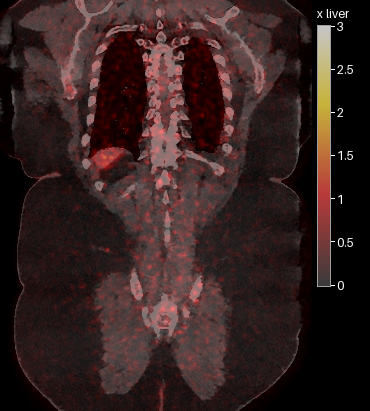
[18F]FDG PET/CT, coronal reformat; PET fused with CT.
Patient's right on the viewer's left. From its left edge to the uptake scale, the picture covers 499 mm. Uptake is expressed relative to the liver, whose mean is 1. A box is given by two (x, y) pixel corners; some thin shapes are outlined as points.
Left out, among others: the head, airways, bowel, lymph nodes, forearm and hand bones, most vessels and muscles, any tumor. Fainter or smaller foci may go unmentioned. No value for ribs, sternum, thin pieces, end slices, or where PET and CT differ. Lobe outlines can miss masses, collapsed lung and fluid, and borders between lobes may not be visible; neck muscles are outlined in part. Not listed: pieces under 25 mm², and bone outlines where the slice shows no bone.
The plane lies in the back part of the trunk.
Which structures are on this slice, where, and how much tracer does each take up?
[{"structure": "liver", "location": "(93, 147)-(120, 168)", "uptake": "here 0.9 times the whole liver's mean"}, {"structure": "lower lobe of the left lung", "location": "(182, 51)-(223, 149)", "uptake": "about 0.3 x liver"}, {"structure": "lower lobe of the right lung", "location": "(90, 59)-(145, 156)", "uptake": "about 0.3 x liver"}, {"structure": "upper lobe of the left lung", "location": "(187, 36)-(214, 63)"}, {"structure": "upper lobe of the right lung", "location": "(100, 30)-(141, 81)", "uptake": "about 0.3 x liver"}, {"structure": "left paraspinal muscles", "location": "(169, 160)-(213, 301) and (162, 0)-(182, 35)", "uptake": "about 0.3 x liver"}, {"structure": "right paraspinal muscles", "location": "(120, 175)-(163, 305) and (135, 0)-(156, 36)", "uptake": "about 0.3 x liver"}, {"structure": "left gluteus maximus", "location": "(176, 286)-(223, 394)", "uptake": "about 0.2 x liver"}, {"structure": "right gluteus maximus", "location": "(98, 274)-(147, 390)", "uptake": "about 0.2 x liver"}, {"structure": "left iliac bone", "location": "(190, 274)-(201, 299)", "uptake": "about 0.5 x liver"}, {"structure": "right iliac bone", "location": "(130, 271)-(141, 299)", "uptake": "about 0.4 x liver"}, {"structure": "sacrum and coccyx", "location": "(141, 294)-(177, 336) and (182, 307)-(188, 316)", "uptake": "about 0.5 x liver"}, {"structure": "left scapula", "location": "outline (233, 5) (237, 6) (237, 13) (231, 15) (225, 21) (225, 25) (229, 30) (237, 31) (238, 35) (242, 37) (244, 43) (251, 50) (252, 55) (262, 65) (263, 83) (258, 91) (255, 89) (255, 66) (244, 47) (240, 45) (238, 37) (222, 28) (216, 21) (208, 19) (206, 15) (213, 17) (224, 15) (229, 7)", "uptake": "about 0.3 x liver"}, {"structure": "right scapula", "location": "outline (75, 0) (83, 0) (84, 6) (88, 11) (99, 11) (109, 0) (111, 0) (111, 3) (106, 10) (91, 15) (84, 28) (78, 32) (78, 49) (70, 71) (75, 93) (68, 98) (63, 86) (61, 69) (69, 59) (77, 30) (85, 21) (84, 15) (79, 10)", "uptake": "about 0.5 x liver"}, {"structure": "vertebrae (parts of 15 levels)", "location": "(156, 7)-(160, 14) and (156, 19)-(162, 26) and (140, 22)-(146, 31) and (177, 22)-(181, 29) and (156, 30)-(165, 40) and (143, 36)-(179, 54) and (149, 52)-(159, 65) and (165, 54)-(176, 65) and (152, 64)-(158, 76) and (168, 64)-(173, 74) and (168, 82)-(173, 90) and (154, 84)-(158, 96) and (170, 97)-(174, 105) and (155, 100)-(160, 108) and (154, 111)-(160, 123) and (170, 111)-(179, 129) and (151, 124)-(162, 145) and (166, 125)-(179, 148) and (149, 144)-(181, 164) and (173, 164)-(177, 168) and (151, 165)-(154, 171) and (157, 169)-(168, 186) and (155, 182)-(156, 186) and (163, 190)-(167, 201) and (165, 210)-(169, 225) and (165, 229)-(169, 240)", "uptake": "about 0.4 x liver"}, {"structure": "right ribs", "location": "(106, 25)-(137, 36) and (136, 39)-(143, 45) and (96, 44)-(105, 54) and (143, 54)-(147, 61) and (92, 61)-(99, 71) and (145, 66)-(150, 76) and (90, 79)-(96, 89) and (147, 80)-(152, 91) and (88, 95)-(95, 106) and (149, 96)-(153, 105) and (146, 109)-(153, 118) and (86, 115)-(93, 125) and (143, 127)-(148, 135) and (82, 134)-(88, 145) and (139, 152)-(145, 159) and (82, 159)-(89, 169) and (94, 182)-(102, 190) and (122, 184)-(134, 195)"}, {"structure": "left ribs", "location": "(192, 22)-(205, 29) and (180, 36)-(189, 44) and (208, 39)-(219, 49) and (177, 51)-(182, 59) and (214, 55)-(224, 65) and (175, 65)-(181, 75) and (221, 72)-(229, 83) and (175, 80)-(181, 90) and (223, 89)-(231, 99) and (177, 94)-(182, 105) and (226, 107)-(232, 119) and (179, 111)-(185, 119) and (225, 126)-(232, 136) and (181, 129)-(189, 136) and (223, 144)-(231, 155) and (185, 150)-(203, 160) and (210, 162)-(223, 175)"}]